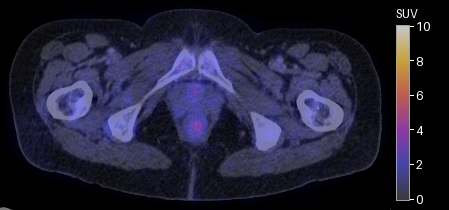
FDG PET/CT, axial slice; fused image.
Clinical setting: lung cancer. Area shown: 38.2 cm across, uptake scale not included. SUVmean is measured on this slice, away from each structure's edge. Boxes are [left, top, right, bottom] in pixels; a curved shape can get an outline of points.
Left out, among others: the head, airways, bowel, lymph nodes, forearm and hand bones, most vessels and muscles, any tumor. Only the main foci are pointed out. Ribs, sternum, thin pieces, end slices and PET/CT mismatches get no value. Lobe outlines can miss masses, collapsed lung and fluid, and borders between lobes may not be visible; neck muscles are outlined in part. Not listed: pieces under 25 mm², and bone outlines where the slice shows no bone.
Pelvic level.
The left gluteus maximus is at [222, 137, 338, 178], SUVmean about 0.6. Right gluteus maximus [52, 127, 167, 167]: SUVmean about 0.7. Left iliopsoas, [293, 74, 313, 90], SUVmean about 1.1. Right iliopsoas: [79, 68, 96, 82]. Left ischium, [248, 111, 281, 150], SUVmean about 1.5. Left pubic bone outline 203,50 212,51 222,75 232,83 238,96 236,98 216,81 199,72 199,54: SUVmean about 1.9. Right ischium and pubic bone outline 183,48 193,53 195,67 166,82 144,99 133,122 130,139 123,141 112,135 109,117 141,102 173,67: SUVmean about 1.7. Left femur, [297, 90, 344, 131], SUVmean about 1.2. Right femur, [46, 81, 92, 120], SUVmean about 1.3.